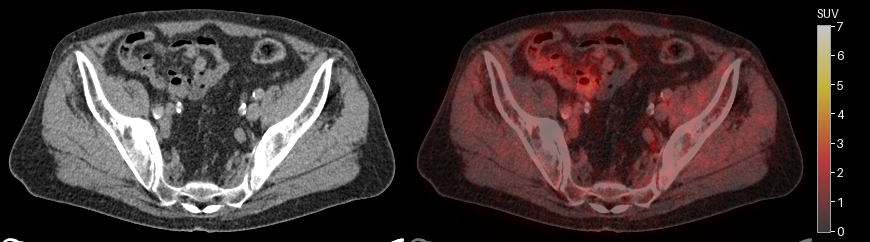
18F-FDG PET/CT, axial view; left: CT; right: fused PET/CT.
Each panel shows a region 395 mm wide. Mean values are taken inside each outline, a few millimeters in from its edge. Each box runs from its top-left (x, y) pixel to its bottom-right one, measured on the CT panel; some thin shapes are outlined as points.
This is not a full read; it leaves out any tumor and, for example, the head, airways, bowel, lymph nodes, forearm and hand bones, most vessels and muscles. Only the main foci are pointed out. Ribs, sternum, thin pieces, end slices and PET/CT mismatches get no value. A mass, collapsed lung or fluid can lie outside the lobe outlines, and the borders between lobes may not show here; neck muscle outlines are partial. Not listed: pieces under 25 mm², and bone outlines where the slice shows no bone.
Pelvis.
Structures:
Left external iliac artery: (253, 88) to (263, 98)
Right iliac artery: (153, 104) to (163, 118)
Left external iliac vein: (247, 102) to (260, 119)
Right iliac vein: (164, 105) to (172, 118)
Left gluteus maximus: outline (348, 156) (357, 160) (357, 172) (343, 183) (290, 196) (253, 212) (248, 209) (250, 202) (277, 185) (323, 170); mean SUV 0.6
Right gluteus maximus: outline (57, 153) (75, 157) (93, 170) (146, 191) (155, 204) (155, 212) (139, 209) (123, 199) (62, 178) (54, 164); mean SUV 0.7
Left gluteus medius: outline (348, 84) (357, 88) (363, 97) (361, 135) (340, 155) (317, 166) (282, 175) (285, 165) (308, 140) (341, 115); mean SUV 1.1
Right gluteus medius: outline (57, 77) (63, 84) (67, 109) (121, 157) (123, 172) (97, 166) (86, 156) (59, 149) (50, 143) (44, 129) (45, 104) (51, 82); mean SUV 0.9
Left gluteus minimus: outline (334, 71) (341, 71) (349, 80) (337, 113) (326, 126) (299, 143) (302, 133) (327, 106); mean SUV 0.8
Right gluteus minimus: outline (68, 62) (75, 67) (81, 95) (106, 131) (107, 138) (102, 138) (71, 104) (65, 89); mean SUV 1.1
Left iliopsoas muscle: (257, 56) to (323, 123); mean SUV 1.3
Right iliopsoas muscle: (94, 60) to (147, 116); mean SUV 0.8
Left iliac bone: outline (328, 59) (332, 63) (323, 107) (260, 187) (251, 189) (257, 145) (268, 128) (289, 116) (304, 101) (314, 76); mean SUV 1.1
Right iliac bone: outline (77, 51) (89, 60) (107, 101) (125, 116) (143, 122) (144, 141) (153, 157) (152, 181) (147, 186) (137, 179) (113, 137) (88, 106); mean SUV 0.8
Sacrum: outline (145, 128) (152, 130) (160, 150) (161, 175) (165, 184) (183, 188) (191, 182) (201, 182) (230, 190) (241, 185) (246, 176) (247, 187) (252, 192) (240, 206) (225, 203) (224, 195) (214, 196) (216, 203) (223, 206) (213, 212) (205, 212) (207, 202) (196, 199) (193, 204) (198, 212) (185, 209) (181, 204) (185, 199) (183, 193) (177, 195) (172, 204) (162, 204) (153, 190) (156, 162) (144, 135); mean SUV 1.0